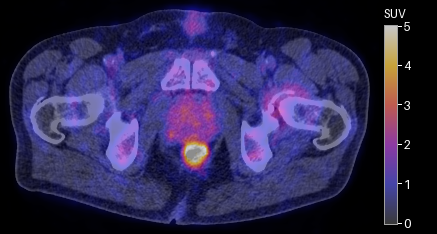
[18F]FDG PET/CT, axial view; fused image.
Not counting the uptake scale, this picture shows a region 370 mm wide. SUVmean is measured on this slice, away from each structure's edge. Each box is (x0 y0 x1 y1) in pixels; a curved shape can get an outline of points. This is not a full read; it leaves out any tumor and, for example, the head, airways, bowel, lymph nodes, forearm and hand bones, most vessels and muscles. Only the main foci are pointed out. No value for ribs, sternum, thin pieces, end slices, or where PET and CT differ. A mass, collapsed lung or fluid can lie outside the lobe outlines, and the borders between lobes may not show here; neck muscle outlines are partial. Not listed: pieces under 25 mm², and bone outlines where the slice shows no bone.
Pelvic level.
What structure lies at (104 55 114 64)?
Right femoral artery.
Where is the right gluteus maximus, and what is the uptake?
At (35 145 166 208); SUVmean about 0.5.
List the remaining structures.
Left pubic bone: (191 57 219 92); SUVmean about 1.5
Right iliopsoas: (71 65 104 85); SUVmean about 0.8
Right ischium: (107 119 138 170); SUVmean about 1.4
Left femur: (265 90 350 149); SUVmean about 0.8
Left gluteus maximus: (202 155 337 214); SUVmean about 0.5
Right pubic bone: (160 57 188 90); SUVmean about 1.4
Right femur: (30 91 111 143); SUVmean about 0.6
Left ischium: (242 117 276 172); SUVmean about 1.4
Left femoral vein: (259 60 264 65)
Left iliopsoas: (275 65 314 91); SUVmean about 0.9
Left femoral artery: (267 57 274 67)
There is also increased uptake at (185 143 206 163) (peak over SUV 5, where the scale ends), outside the named organs.